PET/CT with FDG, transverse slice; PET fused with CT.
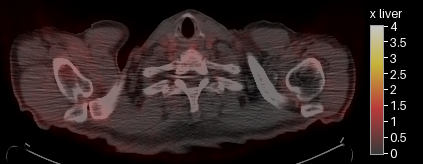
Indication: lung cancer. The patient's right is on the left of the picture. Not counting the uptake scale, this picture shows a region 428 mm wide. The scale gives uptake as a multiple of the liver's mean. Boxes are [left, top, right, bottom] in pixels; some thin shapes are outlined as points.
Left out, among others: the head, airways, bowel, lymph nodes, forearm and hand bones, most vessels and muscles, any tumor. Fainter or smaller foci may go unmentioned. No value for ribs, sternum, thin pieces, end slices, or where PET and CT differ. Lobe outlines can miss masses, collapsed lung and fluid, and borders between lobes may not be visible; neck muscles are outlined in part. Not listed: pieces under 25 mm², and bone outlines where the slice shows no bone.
The slice passes through the thoracic inlet.
On this slice:
Right thyroid lobe: [168, 33, 175, 44]
Left deep back muscles: [200, 92, 220, 116]; mean uptake 0.1 times the liver's
Right deep back muscles: [165, 95, 187, 118]; mean uptake 0.2 times the liver's
Left clavicle: outline 251,58 274,88 289,98 287,101 276,105 264,97 253,74; mean uptake 0.1 times the liver's
Right clavicle: [89, 86, 119, 117]
Left humerus: [286, 58, 324, 101]; mean uptake 0.1 times the liver's
Right humerus: [53, 57, 91, 102]; mean uptake 0.4 times the liver's
Left scapula: [302, 100, 321, 115]
Right scapula: [65, 99, 88, 120]; mean uptake 0.3 times the liver's
Vertebrae (parts of three levels): [181, 49, 200, 59] and [176, 60, 207, 74] and [163, 80, 184, 96] and [200, 80, 207, 85] and [207, 83, 222, 92] and [181, 85, 204, 111]
Right ribs: [143, 64, 174, 76] and [144, 81, 166, 93]
Left ribs: [209, 63, 238, 73] and [217, 78, 240, 89]